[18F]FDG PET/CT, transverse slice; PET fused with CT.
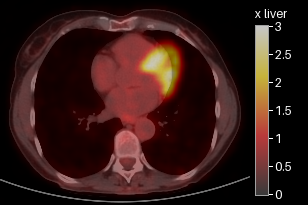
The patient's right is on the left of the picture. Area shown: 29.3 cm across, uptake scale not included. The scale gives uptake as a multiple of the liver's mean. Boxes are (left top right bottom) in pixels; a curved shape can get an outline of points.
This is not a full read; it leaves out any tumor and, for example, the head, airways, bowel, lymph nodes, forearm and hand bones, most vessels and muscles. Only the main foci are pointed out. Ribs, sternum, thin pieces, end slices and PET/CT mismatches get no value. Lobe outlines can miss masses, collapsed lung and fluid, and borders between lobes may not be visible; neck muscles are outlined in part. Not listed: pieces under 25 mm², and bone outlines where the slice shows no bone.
Thoracic level.
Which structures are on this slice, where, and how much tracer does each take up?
Left lower lobe, (141 82 215 173), mean uptake 0.2 times the liver's. Right lower lobe, (35 96 121 177), mean uptake 0.2 times the liver's. Right middle lobe, (35 29 117 99), mean uptake 0.2 times the liver's. Left upper lobe outline 154,30 174,34 197,50 210,67 213,81 205,81 170,100 164,100 179,78 181,58 175,47 164,44 152,33 146,32: mean uptake 0.2 times the liver's. The myocardium is at (140 54 172 93), peak uptake 2.9 times the liver's mean. Left atrium, (107 86 155 117), mean uptake 0.7 times the liver's. Right atrium (88 53 116 91): mean uptake 0.7 times the liver's. The left ventricle is at (135 70 155 88). The right ventricle is at (113 36 159 64), mean uptake 0.8 times the liver's. Aorta (135 117 154 139) and (118 71 129 82): mean uptake 0.6 times the liver's. The left deep back muscles are at (132 175 164 188), mean uptake 0.4 times the liver's. The right deep back muscles are at (96 175 124 188), mean uptake 0.3 times the liver's. The sternum is at (107 19 133 30). Vertebrae (parts of two levels) at (115 131 141 168) and (114 160 122 168) and (114 167 141 180). The right ribs are at (31 74 35 91) and (30 109 34 126) and (35 138 41 155) and (102 154 114 171) and (58 174 76 182). Left ribs: (176 30 194 46) and (212 70 217 86) and (216 103 218 117) and (212 130 216 147) and (141 153 152 168) and (175 169 196 179).